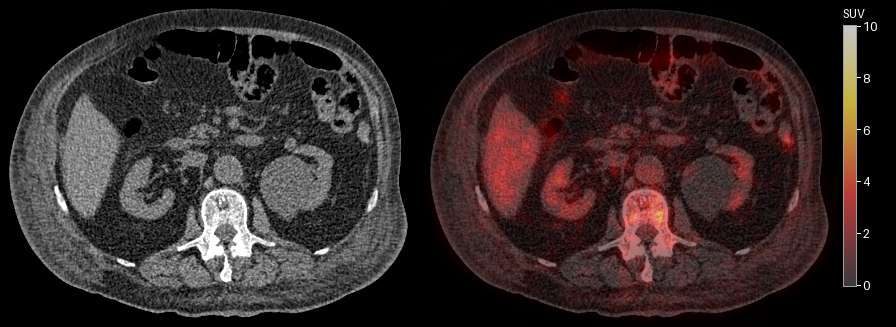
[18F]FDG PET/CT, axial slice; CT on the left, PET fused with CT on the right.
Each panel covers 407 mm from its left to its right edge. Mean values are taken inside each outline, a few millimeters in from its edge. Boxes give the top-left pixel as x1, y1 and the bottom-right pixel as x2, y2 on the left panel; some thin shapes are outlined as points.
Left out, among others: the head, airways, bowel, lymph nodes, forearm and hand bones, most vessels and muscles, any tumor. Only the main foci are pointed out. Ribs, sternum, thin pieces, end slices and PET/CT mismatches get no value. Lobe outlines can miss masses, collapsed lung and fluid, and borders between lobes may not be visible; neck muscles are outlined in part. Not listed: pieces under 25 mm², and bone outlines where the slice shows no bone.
The slice passes through the abdomen.
Structures:
- Left kidney: x1=281 y1=145 x2=334 y2=211
- Right kidney: x1=119 y1=157 x2=174 y2=219; mean SUV 2.3
- Liver: x1=62 y1=94 x2=118 y2=216; mean SUV 2.5
- Pancreas: x1=190 y1=123 x2=218 y2=144; mean SUV 1.4
- Aorta: x1=213 y1=154 x2=241 y2=182; mean SUV 1.8
- IVC: x1=182 y1=151 x2=206 y2=165; mean SUV 1.4
- Left paraspinal muscles: x1=236 y1=246 x2=306 y2=288; mean SUV 0.6
- Right paraspinal muscles: x1=145 y1=254 x2=218 y2=285; mean SUV 0.7
- Left psoas muscle: x1=251 y1=199 x2=269 y2=230; mean SUV 1.0
- Right psoas muscle: x1=187 y1=208 x2=197 y2=233
- Vertebrae (parts of two levels): outline 216,189 238,192 246,206 247,230 274,245 253,242 249,256 245,255 241,246 233,241 238,229 229,222 221,222 212,233 218,241 212,245 206,259 195,245 178,250 179,246 198,239 204,232 202,202 208,192 and x1=231 y1=245 x2=243 y2=255 and x1=211 y1=246 x2=221 y2=256 and x1=221 y1=260 x2=230 y2=281; mean SUV 3.2
- Right ribs: x1=54 y1=186 x2=66 y2=210 and x1=118 y1=259 x2=133 y2=265
- Left ribs: x1=368 y1=189 x2=377 y2=210 and x1=315 y1=248 x2=327 y2=254